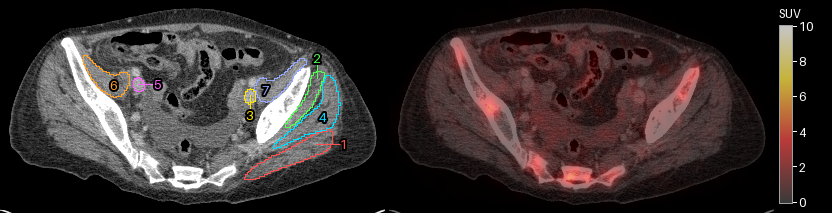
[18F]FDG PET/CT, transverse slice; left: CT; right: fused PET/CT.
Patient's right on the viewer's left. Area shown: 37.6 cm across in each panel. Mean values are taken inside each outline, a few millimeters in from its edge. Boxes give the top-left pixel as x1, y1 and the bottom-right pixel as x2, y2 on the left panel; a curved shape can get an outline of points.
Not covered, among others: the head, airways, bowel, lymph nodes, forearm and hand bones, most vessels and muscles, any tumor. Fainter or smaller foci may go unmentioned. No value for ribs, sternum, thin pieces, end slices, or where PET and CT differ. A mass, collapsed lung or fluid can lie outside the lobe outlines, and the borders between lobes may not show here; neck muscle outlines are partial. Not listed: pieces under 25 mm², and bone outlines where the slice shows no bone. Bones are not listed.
Pelvic level.
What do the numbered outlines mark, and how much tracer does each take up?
1: left gluteus maximus, SUVmean 0.5
2: left gluteus minimus, SUVmean 0.6
3: left external iliac vein
4: left gluteus medius, SUVmean 0.6
5: right external iliac vein
6: right iliopsoas, SUVmean 1.1
7: left iliopsoas, SUVmean 0.9
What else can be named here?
Left external iliac artery: x1=248 y1=77 x2=256 y2=85
Right external iliac artery: x1=131 y1=68 x2=139 y2=76
Right gluteus maximus: outline 50,122 69,126 106,149 120,162 135,169 143,177 144,184 134,184 106,165 60,147 48,134; SUVmean 0.5
Right gluteus medius: outline 47,62 53,63 59,91 104,132 106,139 96,138 66,119 43,114 39,104 39,85 40,72; SUVmean 0.6
Right gluteus minimus: outline 59,52 66,58 73,85 93,112 93,117 88,116 60,84 56,68 56,55; SUVmean 0.9